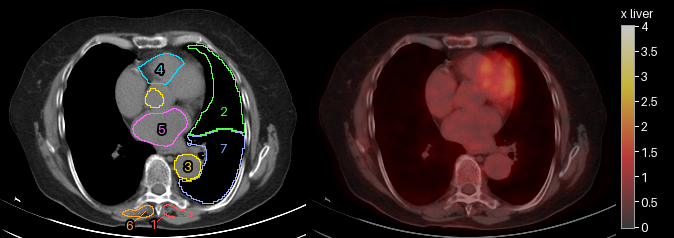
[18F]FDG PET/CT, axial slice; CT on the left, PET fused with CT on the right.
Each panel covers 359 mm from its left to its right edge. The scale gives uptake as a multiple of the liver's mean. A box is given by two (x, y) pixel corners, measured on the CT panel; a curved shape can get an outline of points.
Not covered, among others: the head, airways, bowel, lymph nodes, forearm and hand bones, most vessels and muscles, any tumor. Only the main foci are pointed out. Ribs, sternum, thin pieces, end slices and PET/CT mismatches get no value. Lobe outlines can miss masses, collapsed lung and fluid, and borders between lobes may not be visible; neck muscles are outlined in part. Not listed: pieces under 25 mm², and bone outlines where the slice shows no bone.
Thoracic level.
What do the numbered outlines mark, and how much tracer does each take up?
1: left deep back muscles
2: left upper lobe, mean uptake 0.3 times the liver's
3: aorta, mean uptake 0.8 times the liver's
4: right ventricle, mean uptake 0.9 times the liver's
5: left atrium, mean uptake 0.8 times the liver's
6: right deep back muscles
7: left lower lobe, mean uptake 0.3 times the liver's
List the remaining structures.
Right lower lobe: (73, 129)-(153, 204); mean uptake 0.4 times the liver's
Right middle lobe: (63, 44)-(132, 155); mean uptake 0.3 times the liver's
Myocardium: (167, 64)-(203, 106); mean uptake 1.5 times the liver's
Right atrium: (113, 67)-(146, 117); mean uptake 0.8 times the liver's
Left ventricle: (168, 91)-(173, 100)
Left scapula: (250, 146)-(268, 175)
Sternum: (134, 36)-(164, 47)
Vertebrae (parts of two levels): (135, 157)-(185, 208) and (155, 203)-(161, 213); mean uptake 0.8 times the liver's
Right ribs: (62, 65)-(71, 80) and (57, 92)-(61, 106) and (59, 117)-(64, 136) and (68, 155)-(91, 202)
Left ribs: (231, 69)-(240, 82) and (242, 93)-(248, 108) and (245, 122)-(249, 144) and outline (242, 164) (243, 169) (240, 180) (229, 201) (214, 209) (201, 209) (211, 207) (225, 198) (234, 185)